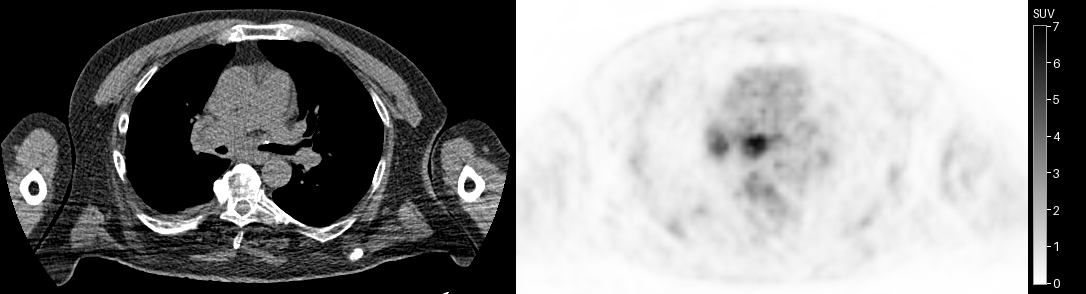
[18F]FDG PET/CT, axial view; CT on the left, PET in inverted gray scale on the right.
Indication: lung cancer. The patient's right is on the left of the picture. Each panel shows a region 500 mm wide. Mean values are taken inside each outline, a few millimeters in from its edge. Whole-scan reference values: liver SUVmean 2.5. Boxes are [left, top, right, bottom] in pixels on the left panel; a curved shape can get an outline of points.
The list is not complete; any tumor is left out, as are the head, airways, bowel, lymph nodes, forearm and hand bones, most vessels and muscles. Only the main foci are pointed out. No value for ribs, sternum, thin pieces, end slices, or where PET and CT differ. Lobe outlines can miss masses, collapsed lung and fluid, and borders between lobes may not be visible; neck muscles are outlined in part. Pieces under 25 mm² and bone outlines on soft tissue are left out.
Chest.
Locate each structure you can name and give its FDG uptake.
The lower lobe of the left lung is at [272, 161, 371, 226], mean SUV 0.6, well below the liver. The lower lobe of the right lung is at [129, 155, 228, 212], mean SUV 0.6, well below the liver. Upper lobe of the left lung, [258, 41, 382, 176], mean SUV 0.5, well below the liver. Upper lobe of the right lung, [126, 44, 234, 177], mean SUV 0.5, well below the liver. Aorta [217, 67, 254, 105] and [261, 157, 291, 188]: mean SUV 1.8, below the liver. Pulmonary artery, [201, 69, 296, 146] and [301, 150, 319, 165], mean SUV 2.0, below the liver. Left paraspinal muscles [246, 226, 287, 251]: mean SUV 0.7. Right paraspinal muscles [198, 221, 233, 249]: mean SUV 0.7. The left humerus is at [458, 166, 484, 201], mean SUV 0.4. Right humerus, [20, 170, 46, 205], mean SUV 0.7. Left scapula at [351, 249, 362, 258]. Sternum: [240, 24, 278, 39]. Vertebrae (parts of two levels), [219, 165, 278, 225] and [233, 231, 241, 247], mean SUV 2.3. Right ribs: [135, 67, 156, 91] and [118, 115, 128, 132] and [114, 152, 125, 180] and [138, 215, 202, 233]. Left ribs: [372, 93, 388, 126] and [371, 160, 384, 194] and outline 262,191 278,208 304,226 322,229 351,218 353,222 336,236 321,242 300,233 294,223 279,221 261,204 259,194.
Focal uptake in the chest, near the midline, next to the pulmonary artery, at [226, 134, 264, 158]: SUV up to 6.8 here. A focus of increased uptake lies in the chest, right of the midline, next to the upper lobe of the right lung and the pulmonary artery, at [196, 139, 211, 154]; SUV up to 4.6 here.